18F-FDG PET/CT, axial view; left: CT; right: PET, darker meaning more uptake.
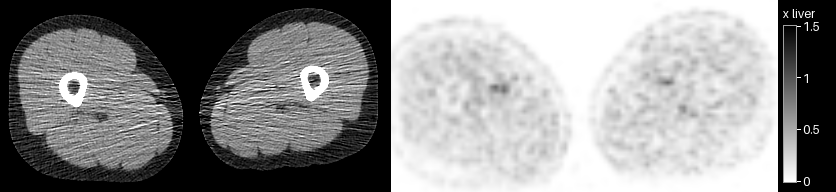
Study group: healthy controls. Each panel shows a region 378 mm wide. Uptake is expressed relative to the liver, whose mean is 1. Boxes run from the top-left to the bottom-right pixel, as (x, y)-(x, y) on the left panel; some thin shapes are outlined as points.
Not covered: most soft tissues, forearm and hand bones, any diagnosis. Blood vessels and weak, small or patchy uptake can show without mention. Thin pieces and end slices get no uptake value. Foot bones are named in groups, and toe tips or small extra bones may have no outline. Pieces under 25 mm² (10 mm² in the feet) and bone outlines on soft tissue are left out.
Thighs.
On this slice:
Left femur: (300, 65)-(328, 101); mean uptake 0.2 times the liver's
Right femur: (59, 71)-(87, 107); mean uptake 0.2 times the liver's